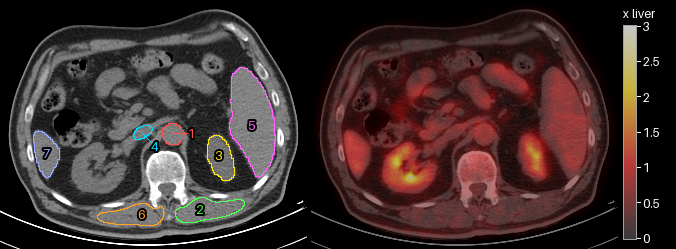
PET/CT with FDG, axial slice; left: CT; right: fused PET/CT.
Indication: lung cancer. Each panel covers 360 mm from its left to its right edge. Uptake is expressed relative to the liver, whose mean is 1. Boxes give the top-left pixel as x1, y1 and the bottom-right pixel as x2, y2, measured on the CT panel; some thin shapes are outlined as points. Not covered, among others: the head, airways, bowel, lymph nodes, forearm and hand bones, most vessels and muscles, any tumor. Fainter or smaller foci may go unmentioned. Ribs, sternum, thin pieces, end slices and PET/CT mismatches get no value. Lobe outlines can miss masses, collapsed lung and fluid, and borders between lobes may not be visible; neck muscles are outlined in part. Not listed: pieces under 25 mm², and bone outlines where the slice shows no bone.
Abdominal level.
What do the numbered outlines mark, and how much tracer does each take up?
1: aorta, mean uptake 0.8 times the liver's
2: left deep back muscles, mean uptake 0.3 times the liver's
3: left kidney, mean uptake 1.3 times the liver's
4: inferior vena cava
5: spleen, mean uptake 0.7 times the liver's
6: right deep back muscles, mean uptake 0.3 times the liver's
7: liver, mean uptake on this slice 1.1 times the whole liver's mean
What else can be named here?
Left adrenal gland: x1=188 y1=109 x2=194 y2=117
Right kidney: x1=71 y1=143 x2=125 y2=193; mean uptake 1.4 times the liver's
Pancreas: x1=113 y1=112 x2=143 y2=131; mean uptake 0.5 times the liver's
Vertebra: x1=146 y1=151 x2=187 y2=206; mean uptake 0.7 times the liver's
Right ribs: x1=25 y1=107 x2=31 y2=121 and x1=28 y1=145 x2=33 y2=161 and x1=53 y1=193 x2=70 y2=205 and x1=103 y1=203 x2=122 y2=207
Left ribs: x1=258 y1=64 x2=267 y2=78 and x1=272 y1=92 x2=278 y2=105 and x1=278 y1=130 x2=283 y2=145 and x1=254 y1=176 x2=267 y2=189 and x1=210 y1=194 x2=226 y2=197
On PET there is increased uptake at x1=83 y1=158 x2=87 y2=165 and x1=94 y1=173 x2=104 y2=181, in or next to the right kidney (highest among them: peak uptake 2.9 times the liver's mean).